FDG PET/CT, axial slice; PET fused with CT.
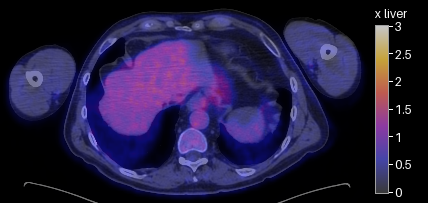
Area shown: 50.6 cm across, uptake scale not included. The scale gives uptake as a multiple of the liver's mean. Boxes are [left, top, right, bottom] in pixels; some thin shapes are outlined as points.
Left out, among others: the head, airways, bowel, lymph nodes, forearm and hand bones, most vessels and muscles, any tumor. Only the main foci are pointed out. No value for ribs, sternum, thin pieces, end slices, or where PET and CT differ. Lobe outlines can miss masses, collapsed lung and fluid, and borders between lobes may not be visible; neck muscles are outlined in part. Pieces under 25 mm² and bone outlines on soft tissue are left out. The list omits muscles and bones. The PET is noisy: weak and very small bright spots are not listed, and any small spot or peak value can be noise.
Level of the lung bases and upper abdomen.
The liver is at [99, 39, 212, 135], mean uptake on this slice 1.1 times the whole liver's mean. The left lower lobe is at outline 281,88 290,94 290,112 288,126 278,146 270,156 259,162 241,164 229,160 218,146 219,126 222,126 226,134 242,146 246,144 255,146 262,142 278,127 282,113 282,106 278,102, mean uptake 0.3 times the liver's. Right lower lobe outline 94,68 98,69 97,74 102,91 96,108 103,123 116,135 125,138 143,137 161,112 178,106 177,118 172,128 175,137 171,149 167,158 157,166 142,169 125,168 112,159 95,140 87,111 87,85: mean uptake 0.3 times the liver's. Right middle lobe: outline 120,39 123,40 121,55 116,56 111,61 103,62 98,68 94,67 102,53. Spleen, [225, 107, 263, 141], mean uptake 0.6 times the liver's. Right ventricle: [219, 48, 230, 56]. Aorta [189, 109, 207, 128]: mean uptake 1.1 times the liver's. The inferior vena cava is at [163, 94, 183, 102].